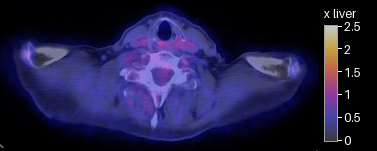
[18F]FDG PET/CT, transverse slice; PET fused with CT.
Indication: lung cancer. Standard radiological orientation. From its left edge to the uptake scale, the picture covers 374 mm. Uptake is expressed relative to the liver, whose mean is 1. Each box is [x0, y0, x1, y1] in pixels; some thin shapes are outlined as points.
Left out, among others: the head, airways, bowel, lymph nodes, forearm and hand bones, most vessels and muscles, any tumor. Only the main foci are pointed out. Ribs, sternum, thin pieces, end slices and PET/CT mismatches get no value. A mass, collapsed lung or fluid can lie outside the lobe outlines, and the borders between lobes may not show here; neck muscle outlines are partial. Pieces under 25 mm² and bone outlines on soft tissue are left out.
Lower neck and top of the chest.
Right thyroid lobe: [147, 36, 152, 46]. The left deep back muscles are at [163, 92, 187, 121], mean uptake 0.5 times the liver's. Right deep back muscles, [128, 86, 151, 117], mean uptake 0.6 times the liver's. The left clavicle is at [249, 58, 290, 74], mean uptake 0.1 times the liver's. Right clavicle: [28, 48, 65, 63]. Vertebrae (parts of four levels): [140, 51, 187, 64] and outline 151,58 165,64 176,63 179,69 189,68 193,72 188,73 179,83 169,83 174,75 171,68 153,67 149,74 146,74 133,64 147,65 and outline 130,69 150,75 153,83 159,87 169,84 169,90 160,106 155,106 153,96 145,85 125,78 and [180, 78, 195, 88] and [151, 114, 156, 127]. Right rib: [120, 69, 128, 75].